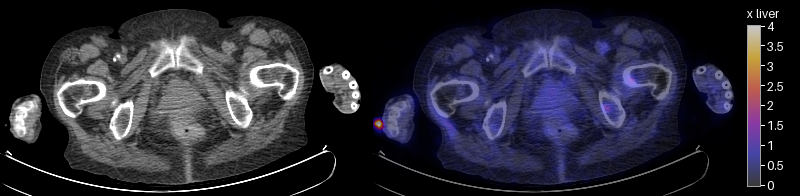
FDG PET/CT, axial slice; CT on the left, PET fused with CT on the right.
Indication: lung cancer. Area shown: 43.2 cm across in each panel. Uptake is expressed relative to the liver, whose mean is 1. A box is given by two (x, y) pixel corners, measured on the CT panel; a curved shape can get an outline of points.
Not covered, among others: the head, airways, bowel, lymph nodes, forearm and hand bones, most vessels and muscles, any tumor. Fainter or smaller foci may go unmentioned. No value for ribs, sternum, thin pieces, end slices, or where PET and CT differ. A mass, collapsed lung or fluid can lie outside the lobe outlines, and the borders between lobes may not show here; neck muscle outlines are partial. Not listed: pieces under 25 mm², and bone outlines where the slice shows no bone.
The slice passes through the pelvis.
Left gluteus maximus, outline (285, 105) (289, 105) (290, 110) (281, 133) (274, 140) (250, 153) (224, 162) (214, 165) (206, 162) (205, 155) (208, 151) (269, 120), mean uptake 0.3 times the liver's. Right gluteus maximus, (70, 122)-(168, 171), mean uptake 0.3 times the liver's. Left iliopsoas, (243, 46)-(264, 61), mean uptake 0.3 times the liver's. Right iliopsoas (89, 60)-(107, 74): mean uptake 0.3 times the liver's. The left ischium is at (226, 90)-(251, 127), mean uptake 0.6 times the liver's. Left pubic bone (175, 40)-(202, 73): mean uptake 0.6 times the liver's. Right ischium, (110, 101)-(132, 139), mean uptake 0.6 times the liver's. Right pubic bone (149, 46)-(174, 76): mean uptake 0.6 times the liver's. The left femur is at (250, 63)-(298, 98), mean uptake 0.3 times the liver's. The right femur is at (57, 80)-(105, 116), mean uptake 0.3 times the liver's.
Focal uptake in or next to an elbow, forearm or hand, at (1, 119)-(9, 128): peak above 4 times the liver's mean, the top of the scale.